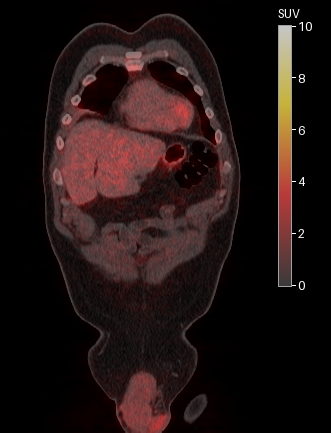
[18F]FDG PET/CT, coronal view; fused image.
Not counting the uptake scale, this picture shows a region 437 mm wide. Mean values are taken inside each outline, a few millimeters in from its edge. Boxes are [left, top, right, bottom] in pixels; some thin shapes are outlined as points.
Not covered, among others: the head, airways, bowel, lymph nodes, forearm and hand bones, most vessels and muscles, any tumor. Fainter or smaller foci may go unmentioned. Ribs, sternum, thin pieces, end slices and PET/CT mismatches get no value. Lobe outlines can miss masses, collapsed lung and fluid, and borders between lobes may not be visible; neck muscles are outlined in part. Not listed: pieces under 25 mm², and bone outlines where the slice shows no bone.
The plane lies in the front part of the trunk.
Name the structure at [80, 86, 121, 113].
Right middle lobe, SUVmean 0.4, well below the liver.
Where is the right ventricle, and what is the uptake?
At [121, 79, 176, 132]; SUVmean 1.4, below the liver.
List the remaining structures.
Sternum: [125, 52, 142, 70]
Stomach: [162, 144, 185, 166] and [133, 174, 146, 183]; SUVmean 1.4, below the liver
Myocardium: [166, 97, 193, 128]; SUVmean 1.9, similar to the liver
Left ribs: [176, 67, 186, 76] and [194, 86, 201, 95] and [205, 109, 212, 117] and [214, 129, 221, 143] and [225, 163, 229, 166]
Right upper lobe: [83, 66, 126, 93]; SUVmean 0.5, well below the liver
Left upper lobe: outline 151,64 167,64 173,67 175,73 189,82 198,96 201,108 208,120 208,125 212,129 213,141 205,136 201,126 199,109 193,101 179,89 168,85 164,81 157,80 149,68; SUVmean 0.5, well below the liver
Right ribs: [82, 75, 93, 83] and [71, 96, 79, 104] and [63, 114, 70, 123] and [57, 137, 62, 149] and [53, 169, 61, 183]
Left ventricle: [177, 107, 188, 121]
Liver: [62, 120, 165, 203]; SUVmean 1.9